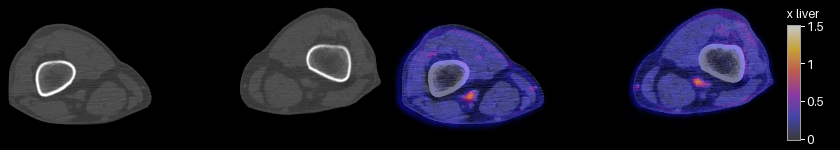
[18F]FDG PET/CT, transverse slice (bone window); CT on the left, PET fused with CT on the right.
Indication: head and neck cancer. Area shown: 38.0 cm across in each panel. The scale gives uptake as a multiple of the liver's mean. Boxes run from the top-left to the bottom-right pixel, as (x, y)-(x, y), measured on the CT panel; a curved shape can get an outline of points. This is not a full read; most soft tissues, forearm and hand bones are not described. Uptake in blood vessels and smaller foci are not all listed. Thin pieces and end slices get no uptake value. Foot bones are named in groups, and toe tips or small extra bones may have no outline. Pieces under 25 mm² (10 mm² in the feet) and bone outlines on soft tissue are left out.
The slice passes through the thighs.
On this slice:
- Left femur: (305, 44)-(351, 82); mean uptake 0.1 times the liver's
- Right femur: (35, 60)-(75, 96); mean uptake 0.1 times the liver's